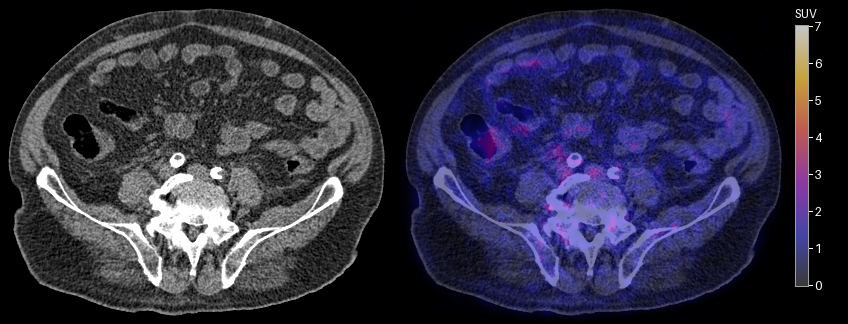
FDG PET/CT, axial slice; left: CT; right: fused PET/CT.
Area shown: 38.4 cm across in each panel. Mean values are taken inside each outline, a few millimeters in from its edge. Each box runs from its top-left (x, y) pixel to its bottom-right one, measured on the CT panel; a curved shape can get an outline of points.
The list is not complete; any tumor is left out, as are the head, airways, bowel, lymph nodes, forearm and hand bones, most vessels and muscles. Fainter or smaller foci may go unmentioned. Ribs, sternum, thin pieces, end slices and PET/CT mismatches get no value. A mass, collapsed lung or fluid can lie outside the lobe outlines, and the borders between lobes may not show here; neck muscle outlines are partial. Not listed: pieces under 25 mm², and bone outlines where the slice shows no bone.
Pelvic level.
[{"structure": "left iliac artery", "location": "(211, 167) to (226, 179)"}, {"structure": "right iliac artery", "location": "(171, 152) to (183, 166)"}, {"structure": "left iliac vein", "location": "(189, 164) to (211, 180)", "uptake": "mean SUV 2.3"}, {"structure": "right common iliac vein", "location": "(158, 164) to (173, 177)"}, {"structure": "left paraspinal muscles", "location": "(198, 255) to (219, 291)", "uptake": "mean SUV 0.8"}, {"structure": "right paraspinal muscles", "location": "(163, 252) to (188, 291)", "uptake": "mean SUV 0.8"}, {"structure": "left gluteus maximus", "location": "(246, 258) to (293, 285)", "uptake": "mean SUV 0.5"}, {"structure": "right gluteus maximus", "location": "(90, 254) to (137, 283)", "uptake": "mean SUV 0.5"}, {"structure": "left gluteus medius", "location": "outline (328, 207) (333, 207) (333, 217) (307, 245) (276, 259) (252, 259) (252, 252) (264, 241) (291, 231)", "uptake": "mean SUV 0.8"}, {"structure": "right gluteus medius", "location": "outline (43, 192) (72, 214) (123, 238) (133, 248) (133, 256) (115, 256) (69, 233) (47, 210) (41, 199)", "uptake": "mean SUV 0.7"}, {"structure": "left iliacus muscle", "location": "outline (317, 184) (320, 186) (316, 199) (299, 216) (260, 226) (252, 223) (272, 207) (293, 203)", "uptake": "mean SUV 1.0"}, {"structure": "left psoas muscle", "location": "(229, 169) to (260, 206)", "uptake": "mean SUV 1.0"}, {"structure": "right psoas muscle", "location": "(120, 171) to (153, 205)", "uptake": "mean SUV 1.1"}, {"structure": "right iliacus muscle", "location": "(77, 200) to (133, 220)", "uptake": "mean SUV 0.7"}, {"structure": "left iliac bone", "location": "outline (330, 177) (340, 180) (343, 189) (338, 201) (317, 215) (259, 241) (250, 249) (234, 282) (224, 287) (222, 263) (245, 234) (253, 229) (286, 226) (300, 219) (313, 207)", "uptake": "mean SUV 1.1"}, {"structure": "right iliac bone", "location": "outline (44, 166) (54, 171) (66, 195) (79, 208) (106, 222) (138, 226) (141, 236) (160, 257) (157, 285) (142, 270) (138, 254) (125, 236) (76, 212) (36, 182)", "uptake": "mean SUV 1.3"}, {"structure": "sacrum", "location": "(145, 225) to (152, 235)"}, {"structure": "vertebrae (parts of two levels)", "location": "(158, 174) to (191, 193) and (152, 200) to (237, 274)", "uptake": "mean SUV 1.4"}]